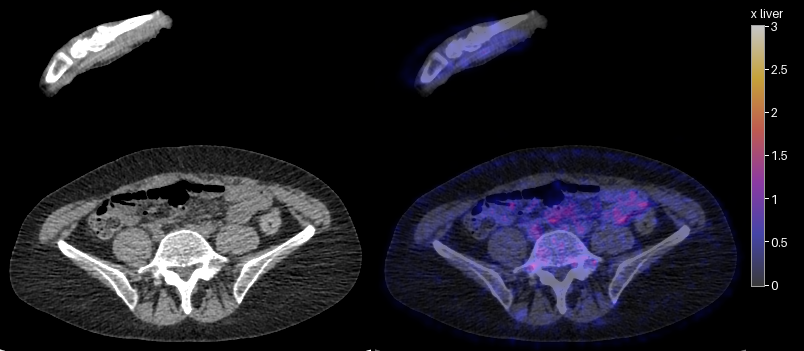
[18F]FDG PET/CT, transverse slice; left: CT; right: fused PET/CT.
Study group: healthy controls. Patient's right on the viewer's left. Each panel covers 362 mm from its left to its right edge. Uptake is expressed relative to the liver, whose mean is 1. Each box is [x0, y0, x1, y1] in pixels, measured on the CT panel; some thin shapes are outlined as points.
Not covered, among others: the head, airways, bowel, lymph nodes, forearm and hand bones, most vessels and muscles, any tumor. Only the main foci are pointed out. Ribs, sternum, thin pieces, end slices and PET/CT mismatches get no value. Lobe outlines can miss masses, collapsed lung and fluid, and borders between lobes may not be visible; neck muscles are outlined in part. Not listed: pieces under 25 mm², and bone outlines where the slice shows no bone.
Level of the iliac crests.
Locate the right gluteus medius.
At [75, 261, 108, 285].
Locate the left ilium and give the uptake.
Outline 307,226 314,227 313,235 272,258 238,303 233,286 244,264 276,249; mean uptake 0.2 times the liver's.
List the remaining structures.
Left deep back muscles: [193, 286, 232, 320]; mean uptake 0.2 times the liver's
Left iliac vein: [186, 224, 209, 237]
Right iliac artery: [149, 221, 162, 231]
Left iliac artery: [203, 222, 216, 232]
Right iliac vein: [152, 230, 162, 240]
Vertebra: outline 180,230 202,236 213,252 226,259 211,277 196,279 189,292 188,312 181,306 183,296 180,290 167,283 165,275 160,274 160,283 155,283 158,279 151,271 140,272 141,267 148,266 153,260 161,241; mean uptake 0.7 times the liver's
Left psoas: [215, 224, 257, 252]; mean uptake 0.3 times the liver's
Right psoas: [113, 229, 151, 261]; mean uptake 0.3 times the liver's
Right ilium: outline 60,239 90,258 119,270 136,292 134,308 124,302 109,279 97,269 64,254 58,246; mean uptake 0.3 times the liver's
Right deep back muscles: [138, 287, 180, 323]; mean uptake 0.2 times the liver's